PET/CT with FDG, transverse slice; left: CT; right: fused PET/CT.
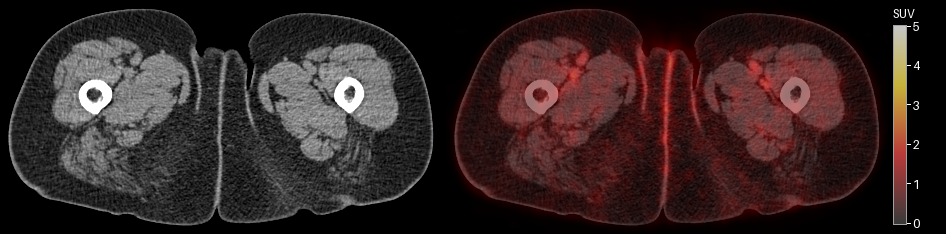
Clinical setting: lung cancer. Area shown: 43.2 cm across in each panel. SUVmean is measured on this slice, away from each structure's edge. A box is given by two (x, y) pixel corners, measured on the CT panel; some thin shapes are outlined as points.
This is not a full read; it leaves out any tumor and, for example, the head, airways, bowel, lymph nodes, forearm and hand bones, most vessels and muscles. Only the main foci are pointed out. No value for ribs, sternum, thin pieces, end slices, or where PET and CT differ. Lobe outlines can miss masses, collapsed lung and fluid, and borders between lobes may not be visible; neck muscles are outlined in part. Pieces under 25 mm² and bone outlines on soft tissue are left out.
Upper thighs.
[{"structure": "right gluteus maximus", "location": "(68, 136)-(133, 189)", "uptake": "SUVmean 0.5"}, {"structure": "left femur", "location": "(334, 77)-(363, 112)", "uptake": "SUVmean 0.7"}, {"structure": "right femur", "location": "(79, 79)-(111, 113)", "uptake": "SUVmean 0.9"}]